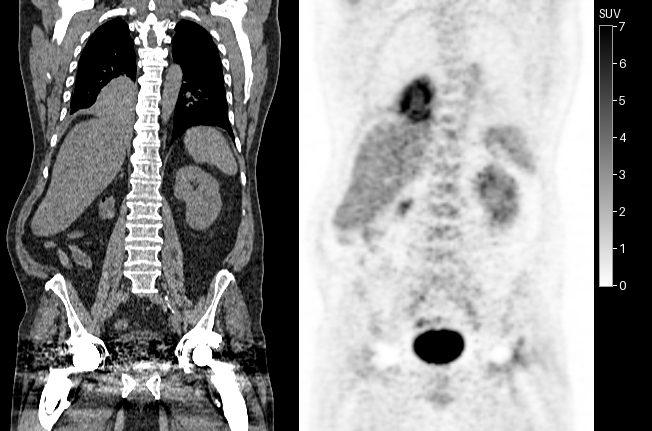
[18F]FDG PET/CT, coronal view; CT on the left, PET in inverted gray scale on the right.
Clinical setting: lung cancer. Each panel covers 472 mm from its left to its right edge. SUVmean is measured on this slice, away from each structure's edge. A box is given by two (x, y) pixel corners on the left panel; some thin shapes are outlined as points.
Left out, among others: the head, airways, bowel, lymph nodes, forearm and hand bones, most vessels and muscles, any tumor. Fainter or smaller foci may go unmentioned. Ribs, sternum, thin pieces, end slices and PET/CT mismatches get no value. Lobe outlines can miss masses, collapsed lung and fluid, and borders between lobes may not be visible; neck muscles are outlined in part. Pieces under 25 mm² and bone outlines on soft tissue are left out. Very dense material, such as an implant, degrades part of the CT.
The plane lies in the back part of the trunk.
Outlined structures:
Right adrenal gland: (118, 169)-(123, 177)
Urinary bladder: (120, 334)-(137, 340)
Left kidney: (174, 165)-(221, 228); SUVmean about 3.2
Liver: (32, 118)-(125, 235)
Left lower lobe: (172, 64)-(233, 140)
Right lower lobe: (70, 69)-(120, 111) and (126, 69)-(134, 76)
Left upper lobe: (172, 21)-(222, 81); SUVmean about 0.5
Right upper lobe: (76, 19)-(134, 80); SUVmean about 0.5
Spleen: (184, 126)-(236, 173)
Aorta: (162, 66)-(181, 119); SUVmean about 2.0
Left iliac artery: outline (166, 296) (170, 298) (176, 305) (177, 310) (179, 311) (179, 319) (173, 314) (170, 307) (166, 303) (166, 300) (164, 299)
Left iliac vein: (150, 292)-(163, 304); SUVmean about 2.0
Left external iliac vein: (171, 315)-(179, 331); SUVmean about 2.2
Right iliac vein: (106, 290)-(122, 316); SUVmean about 2.2
Left deep back muscles: (155, 0)-(172, 20); SUVmean about 1.1
Right deep back muscles: (129, 0)-(147, 21); SUVmean about 1.6
Left gluteus medius: (223, 283)-(247, 338); SUVmean about 0.8
Right gluteus medius: (33, 298)-(55, 344); SUVmean about 0.7
Left gluteus minimus: (213, 305)-(226, 338); SUVmean about 0.9
Right gluteus minimus: (56, 298)-(67, 342); SUVmean about 0.6
Left iliopsoas: outline (164, 201) (179, 242) (181, 282) (187, 299) (193, 305) (204, 293) (209, 281) (214, 283) (212, 301) (196, 323) (185, 323) (182, 305) (173, 297) (164, 282) (164, 268) (162, 267) (164, 265) (162, 261) (162, 247) (164, 246) (162, 202); SUVmean about 1.0
Right iliopsoas: outline (121, 204) (124, 204) (125, 210) (123, 219) (125, 229) (123, 242) (124, 259) (121, 266) (121, 276) (109, 303) (105, 307) (97, 333) (92, 334) (88, 333) (70, 303) (68, 285) (72, 287) (81, 303) (87, 309) (90, 309) (97, 295) (110, 238); SUVmean about 0.9
Left hip bone: outline (223, 268) (232, 275) (233, 280) (230, 280) (226, 288) (221, 292) (213, 311) (210, 331) (219, 335) (220, 340) (216, 348) (207, 342) (197, 342) (187, 356) (187, 368) (182, 368) (178, 366) (176, 359) (175, 350) (177, 345) (181, 337) (194, 327) (213, 301) (215, 277) (219, 270); SUVmean about 0.9
Left pubic bone: (145, 373)-(160, 398); SUVmean about 1.0
Right hip bone: outline (56, 274) (62, 275) (67, 299) (85, 331) (88, 334) (95, 335) (102, 341) (108, 356) (108, 361) (102, 365) (102, 368) (100, 366) (89, 368) (90, 360) (81, 355) (76, 355) (70, 349) (68, 339) (70, 338) (71, 330) (68, 325) (68, 313) (65, 304) (52, 288) (45, 288) (47, 281); SUVmean about 0.8
Right pubic bone: (121, 373)-(134, 396); SUVmean about 1.1
Left femur: outline (198, 343) (205, 343) (211, 350) (213, 361) (226, 364) (234, 375) (234, 381) (245, 405) (246, 430) (231, 430) (224, 415) (221, 397) (211, 379) (213, 371) (206, 364) (198, 366) (194, 363) (192, 352); SUVmean about 0.6
Right femur: outline (86, 343) (94, 345) (100, 361) (94, 370) (70, 370) (67, 373) (67, 378) (70, 382) (66, 395) (68, 404) (66, 408) (61, 410) (49, 430) (45, 430) (38, 419) (38, 409) (49, 369) (70, 369) (73, 366) (74, 349) (78, 345) (85, 345); SUVmean about 0.6
Left humerus: (236, 0)-(247, 10)
Left scapula: outline (211, 0) (215, 0) (217, 4) (221, 4) (224, 0) (235, 0) (235, 3) (245, 11) (241, 19) (241, 29) (245, 32) (248, 41) (252, 75) (247, 98) (245, 98) (244, 93) (246, 80) (244, 60) (235, 30) (229, 18) (212, 14); SUVmean about 0.8
Right scapula: outline (59, 0) (92, 0) (92, 5) (91, 8) (79, 10) (70, 17) (58, 44) (53, 36) (57, 19) (61, 16); SUVmean about 1.0
Vertebrae (parts of 17 levels): (148, 0)-(153, 10) and (131, 9)-(134, 14) and (145, 13)-(155, 23) and (152, 19)-(169, 35) and (133, 21)-(149, 35) and (139, 36)-(146, 46) and (156, 36)-(165, 44) and (144, 49)-(150, 51) and (142, 51)-(165, 65) and (140, 67)-(161, 81) and (139, 81)-(160, 95) and (136, 96)-(160, 110) and (136, 112)-(158, 125) and (133, 127)-(158, 141) and (131, 142)-(160, 160) and (131, 159)-(161, 177) and (127, 180)-(160, 198) and (127, 202)-(161, 218) and (126, 223)-(161, 241) and (125, 245)-(160, 265) and (124, 270)-(160, 291); SUVmean about 2.1
Right ribs: (101, 7)-(125, 20) and (129, 22)-(133, 29) and (81, 32)-(88, 42) and (134, 37)-(139, 44) and (74, 47)-(80, 57) and (138, 49)-(141, 57) and (70, 62)-(76, 72) and (67, 77)-(72, 85) and (64, 90)-(69, 100) and (60, 107)-(66, 119) and (51, 133)-(55, 145) and (43, 167)-(47, 175)
Left ribs: (182, 11)-(197, 20) and (169, 22)-(175, 27) and (211, 30)-(218, 40) and (164, 36)-(169, 42) and (218, 45)-(224, 55) and (164, 49)-(166, 57) and (222, 60)-(227, 68) and (225, 75)-(229, 85) and (227, 92)-(231, 102) and (228, 111)-(232, 123) and (235, 137)-(240, 149) and (241, 172)-(245, 183) and (242, 210)-(243, 215)
Increased uptake in or close to the urinary bladder lies at (114, 328)-(164, 364); peak over SUV 7, where the scale ends. On PET there is increased uptake at (181, 182)-(187, 190), (189, 172)-(194, 181) and (206, 191)-(211, 196), in or next to the left kidney (highest among them: peak SUV 5.2 in this picture).
An area of increased uptake lies in the chest, right of the midline, covering (99, 77)-(135, 123); peak over SUV 7, where the scale ends.
Further areas of uptake in the abdomen or pelvis: (102, 202)-(109, 209); peak SUV 5.5 in this picture.